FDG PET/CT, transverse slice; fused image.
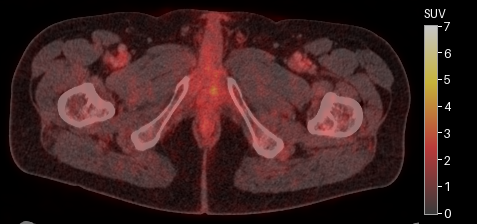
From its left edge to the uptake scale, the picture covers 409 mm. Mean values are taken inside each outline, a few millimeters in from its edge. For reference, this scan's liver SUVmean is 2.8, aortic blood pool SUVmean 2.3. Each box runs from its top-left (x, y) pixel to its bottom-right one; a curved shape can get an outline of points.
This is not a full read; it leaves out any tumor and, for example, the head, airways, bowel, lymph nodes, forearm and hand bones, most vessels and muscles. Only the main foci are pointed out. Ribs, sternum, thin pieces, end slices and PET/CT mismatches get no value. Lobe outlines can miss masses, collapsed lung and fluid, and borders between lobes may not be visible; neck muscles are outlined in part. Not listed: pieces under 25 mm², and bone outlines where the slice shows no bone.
The slice passes through the pelvis.
Left gluteus maximus, (238, 147) to (368, 191), mean SUV 0.6. Right gluteus maximus, (49, 132) to (172, 185), mean SUV 0.7. Left iliopsoas muscle at (314, 81) to (329, 96). The left ischiopubic ramus and ischium are at outline (227, 78) (236, 81) (243, 102) (257, 122) (282, 141) (282, 148) (274, 156) (263, 156) (253, 146) (252, 135) (227, 89), mean SUV 1.3. The right ischiopubic ramus and ischium are at outline (184, 77) (189, 78) (188, 88) (160, 130) (159, 139) (148, 148) (136, 148) (133, 132) (160, 116), mean SUV 1.2. Left femur, (308, 92) to (362, 138), mean SUV 1.2. Right femur, (57, 83) to (113, 127), mean SUV 1.1.